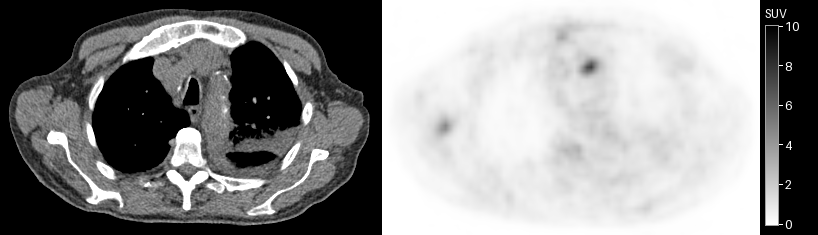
[18F]FDG PET/CT, axial view; CT on the left, PET in inverted gray scale on the right.
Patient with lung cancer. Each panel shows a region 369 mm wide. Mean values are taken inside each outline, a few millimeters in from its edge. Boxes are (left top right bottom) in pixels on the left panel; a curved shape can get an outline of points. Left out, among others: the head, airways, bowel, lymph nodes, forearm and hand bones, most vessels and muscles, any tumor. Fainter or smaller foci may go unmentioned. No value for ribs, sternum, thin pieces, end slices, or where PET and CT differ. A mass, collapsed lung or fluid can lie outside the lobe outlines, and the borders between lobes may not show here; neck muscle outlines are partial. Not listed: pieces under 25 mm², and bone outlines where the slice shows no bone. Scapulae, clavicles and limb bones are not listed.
Chest.
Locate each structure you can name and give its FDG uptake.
The left upper lobe is at (229 43 300 146) and (226 151 277 167), SUVmean 0.6. Right upper lobe (93 58 188 172): SUVmean 0.4. The aorta is at (204 95 229 143). The left deep back muscles are at (193 187 222 208), SUVmean 0.9. The right deep back muscles are at (149 183 180 206), SUVmean 0.8. Sternum at (164 20 229 45). Vertebrae (parts of three levels), (180 127 199 134) and (172 133 203 166) and (169 170 182 179) and outline 167,172 184,181 196,180 206,175 205,179 197,183 189,192 188,209 183,206 183,192 167,177 and (192 172 205 179) and (209 183 223 192), SUVmean 2.3. Right ribs at (123 31 163 65) and (89 80 102 108) and (87 126 95 146) and (98 163 115 179). Left ribs at (284 64 297 85) and (303 104 311 123) and (281 144 299 169) and outline 207,168 222,177 262,180 262,183 248,188 229,189 221,181 209,175.
There is a focus of increased uptake in the chest, left of the midline (peak SUV 7.4 in this picture), at (197 57 219 76). Focal uptake at the level of the chest, 12 cm right of the midline, at (54 118 69 135): peak SUV 4.6 in this picture.